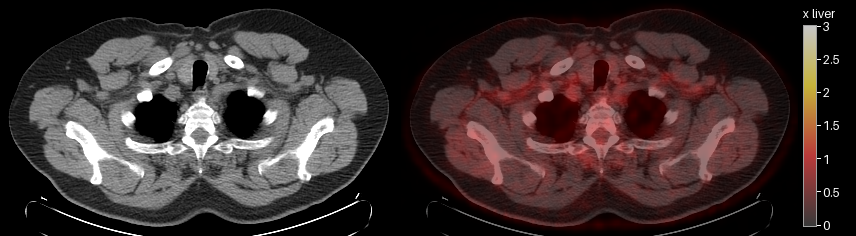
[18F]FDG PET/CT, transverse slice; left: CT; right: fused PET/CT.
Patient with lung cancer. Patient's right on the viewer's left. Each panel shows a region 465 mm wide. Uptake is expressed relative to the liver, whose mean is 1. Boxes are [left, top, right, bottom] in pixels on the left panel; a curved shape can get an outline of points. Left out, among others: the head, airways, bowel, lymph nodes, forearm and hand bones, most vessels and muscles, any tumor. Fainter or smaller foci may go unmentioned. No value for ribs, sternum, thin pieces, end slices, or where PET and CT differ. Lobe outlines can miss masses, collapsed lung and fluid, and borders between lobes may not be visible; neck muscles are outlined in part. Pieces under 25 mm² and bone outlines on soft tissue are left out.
Level of the thoracic inlet.
Outlined structures:
Left upper lobe: [226, 93, 262, 135]
Right upper lobe: [137, 97, 174, 142]; mean uptake 0.3 times the liver's
Left thyroid lobe: [203, 54, 217, 79]
Right thyroid lobe: [177, 56, 196, 83]; mean uptake 0.5 times the liver's
Left deep back muscles: [205, 149, 234, 175]; mean uptake 0.5 times the liver's
Right deep back muscles: [165, 149, 195, 178]; mean uptake 0.5 times the liver's
Left clavicle: [224, 55, 242, 67]
Right clavicle: [150, 58, 172, 74]
Left scapula: outline 325,118 332,120 333,128 319,137 306,161 305,169 310,175 308,179 300,178 298,162 293,157 286,157 268,165 272,159 299,147 311,128; mean uptake 0.4 times the liver's
Right scapula: outline 69,122 81,125 104,151 127,161 141,174 124,167 116,159 105,159 99,164 101,181 93,183 93,166 81,144 66,134; mean uptake 0.5 times the liver's
Vertebrae (parts of three levels): [187, 102, 212, 115] and [185, 118, 214, 134] and outline 184,138 196,145 202,146 208,141 215,140 206,149 202,158 199,159 195,150 183,141 and [216, 142, 231, 153] and [169, 144, 185, 154]
Right ribs: [137, 91, 151, 101] and [122, 112, 134, 126] and [179, 115, 186, 122] and [126, 139, 179, 153]
Left ribs: [248, 88, 262, 97] and [263, 111, 276, 124] and [213, 113, 220, 123] and [228, 138, 270, 148]